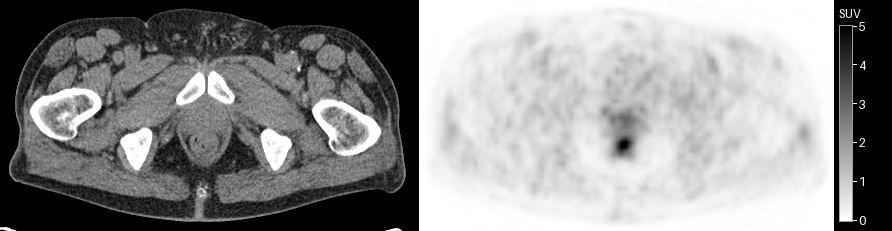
FDG PET/CT, axial slice; CT on the left, PET in inverted gray scale on the right.
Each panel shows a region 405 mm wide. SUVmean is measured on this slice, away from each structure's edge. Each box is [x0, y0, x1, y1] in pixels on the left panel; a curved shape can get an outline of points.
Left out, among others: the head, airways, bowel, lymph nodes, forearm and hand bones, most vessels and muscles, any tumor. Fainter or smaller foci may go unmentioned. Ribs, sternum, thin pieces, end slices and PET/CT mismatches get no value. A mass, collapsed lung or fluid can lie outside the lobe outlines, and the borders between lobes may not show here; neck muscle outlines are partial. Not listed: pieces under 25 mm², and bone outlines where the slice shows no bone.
Pelvis.
Anatomy and uptake:
Left gluteus maximus: [218, 153, 388, 201]; SUVmean about 0.6
Right gluteus maximus: [26, 136, 183, 198]; SUVmean about 0.7
Left iliopsoas: [309, 69, 333, 92]; SUVmean about 0.8
Right iliopsoas: [86, 65, 109, 88]; SUVmean about 0.8
Left ischium: [261, 129, 291, 169]; SUVmean about 1.2
Left pubic bone: [207, 70, 234, 104]; SUVmean about 1.3
Right ischium: [121, 129, 151, 169]; SUVmean about 0.9
Right pubic bone: [177, 72, 203, 104]; SUVmean about 1.2
Coccyx or lowest sacrum: [198, 187, 205, 195]
Left femur: [312, 99, 379, 155]; SUVmean about 0.4
Right femur: [30, 88, 101, 140]; SUVmean about 0.5
There is also increased uptake at [200, 139, 209, 150] (peak over SUV 5, where the scale ends), outside the named organs.